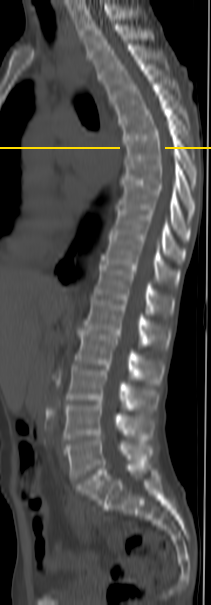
Sagittal CT along the spine; the yellow line, broken over the vertebra, marks the level of the next picture.
Level: T7.
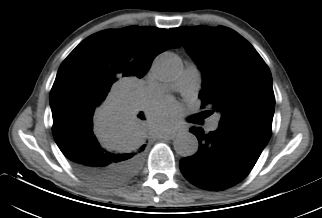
Transverse CT slice, soft-tissue window.
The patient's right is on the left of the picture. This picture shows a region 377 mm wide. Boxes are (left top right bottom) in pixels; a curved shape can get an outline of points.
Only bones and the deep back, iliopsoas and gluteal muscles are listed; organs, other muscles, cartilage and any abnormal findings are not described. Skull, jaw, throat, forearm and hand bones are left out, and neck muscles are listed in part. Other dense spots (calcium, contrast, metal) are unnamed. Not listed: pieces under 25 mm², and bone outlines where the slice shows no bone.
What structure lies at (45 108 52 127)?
Right 6th rib.
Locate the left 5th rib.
At (273 85 280 102).
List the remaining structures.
Left 4th rib: (255 47 269 64)
Left 6th rib: (272 114 279 133)
Right scapula: outline 20,130 24,134 31,136 47,159 62,171 55,169 40,152 30,148 22,140 19,134
Sternum: (155 16 181 27)
Right deep back muscles: (126 188 153 201)
Left scapula: outline 298,135 301,135 301,139 296,147 291,152 280,156 267,172 260,174
Right 7th rib: (52 145 75 178)
Left deep back muscles: (162 190 191 203)
Right 5th rib: (46 73 54 90)
Right 4th rib: (61 41 78 59)
T7 vertebra: (144 144 176 193)
Left 7th rib: outline 263,151 266,151 267,154 262,165 253,178 243,186